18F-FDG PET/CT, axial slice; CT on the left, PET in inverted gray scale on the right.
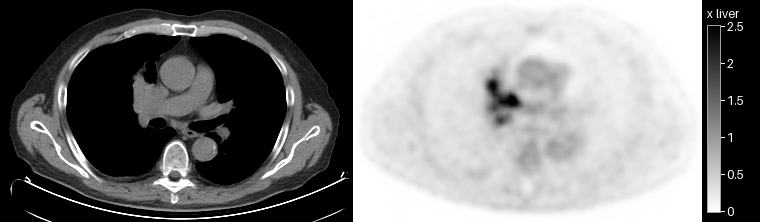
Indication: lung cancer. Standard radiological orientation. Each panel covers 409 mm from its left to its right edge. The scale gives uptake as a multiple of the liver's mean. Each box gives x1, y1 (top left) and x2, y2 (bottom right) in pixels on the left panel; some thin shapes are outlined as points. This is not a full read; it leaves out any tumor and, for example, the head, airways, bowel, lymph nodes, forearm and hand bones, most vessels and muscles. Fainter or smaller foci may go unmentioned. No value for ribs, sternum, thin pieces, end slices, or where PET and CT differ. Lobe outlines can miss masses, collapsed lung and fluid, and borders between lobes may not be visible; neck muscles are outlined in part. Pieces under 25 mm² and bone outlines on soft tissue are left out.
Thoracic level.
Outlined structures:
Lower lobe of the left lung: x1=196 y1=132 x2=267 y2=184; about 0.4 x liver
Lower lobe of the right lung: x1=67 y1=108 x2=174 y2=176; about 0.4 x liver
Middle lobe of the right lung: x1=67 y1=46 x2=132 y2=117; about 0.3 x liver
Upper lobe of the left lung: x1=191 y1=35 x2=286 y2=154; about 0.2 x liver
Upper lobe of the right lung: x1=110 y1=35 x2=180 y2=77 and x1=124 y1=113 x2=136 y2=117; about 0.3 x liver
Aorta: x1=160 y1=57 x2=194 y2=90 and x1=192 y1=137 x2=217 y2=161; about 0.8 x liver
Pulmonary artery: x1=144 y1=67 x2=212 y2=117 and x1=220 y1=129 x2=228 y2=135; about 0.8 x liver
Left paraspinal muscles: x1=179 y1=188 x2=206 y2=202; about 0.4 x liver
Right paraspinal muscles: x1=139 y1=186 x2=169 y2=200; about 0.5 x liver
Left scapula: outline 314,126 318,127 317,134 300,141 295,146 288,162 273,173 263,177 265,173 285,159 290,154 293,145
Right scapula: outline 33,121 40,122 59,146 60,154 68,162 81,167 88,176 83,175 62,159 51,137 31,126
Sternum: x1=170 y1=24 x2=196 y2=35
Vertebrae (parts of two levels): x1=162 y1=142 x2=187 y2=175 and x1=153 y1=178 x2=193 y2=191 and x1=171 y1=193 x2=176 y2=202; about 0.9 x liver
Right ribs: x1=70 y1=50 x2=86 y2=68 and x1=58 y1=87 x2=66 y2=109 and outline 67,136 73,138 86,161 87,167 97,178 78,160 69,144
Left ribs: x1=272 y1=55 x2=286 y2=74 and x1=286 y1=89 x2=293 y2=105 and x1=273 y1=127 x2=287 y2=157
There is a focus of increased uptake in the chest, right of the midline, next to the pulmonary artery and the middle lobe of the right lung (peak above the display maximum of 2.5 x liver), at x1=133 y1=77 x2=165 y2=111. Focal uptake in the chest, right of the midline, next to the pulmonary artery and the lower lobe of the right lung, at x1=142 y1=118 x2=153 y2=124: up to 1.9 x liver.